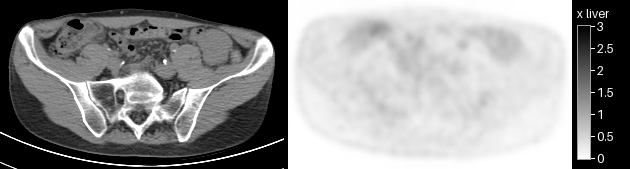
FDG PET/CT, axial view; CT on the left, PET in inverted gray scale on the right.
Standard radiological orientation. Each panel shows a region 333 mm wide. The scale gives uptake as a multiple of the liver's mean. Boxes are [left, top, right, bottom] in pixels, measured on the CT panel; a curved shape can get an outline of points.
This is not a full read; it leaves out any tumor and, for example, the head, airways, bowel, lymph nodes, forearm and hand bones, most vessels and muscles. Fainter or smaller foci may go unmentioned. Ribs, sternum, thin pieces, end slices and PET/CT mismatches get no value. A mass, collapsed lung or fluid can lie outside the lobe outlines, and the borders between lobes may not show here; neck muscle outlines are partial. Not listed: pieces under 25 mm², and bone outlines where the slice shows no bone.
Pelvic level.
The left iliac artery is at [171, 44, 177, 50]. The right iliac artery is at [104, 47, 117, 56]. Left iliac vein: [156, 64, 173, 78]. Right iliac vein at [107, 58, 117, 69]. Left deep back muscles, [144, 127, 172, 144], mean uptake 0.3 times the liver's. Right deep back muscles [107, 125, 132, 143]: mean uptake 0.3 times the liver's. The left gluteus maximus is at [195, 116, 223, 133]. Right gluteus maximus outline 45,109 52,109 76,119 83,126 86,136 81,136 57,122 45,112: mean uptake 0.3 times the liver's. Left gluteus medius, outline 266,64 270,67 269,75 252,96 212,116 200,116 213,92 230,82 252,75, mean uptake 0.3 times the liver's. The right gluteus medius is at outline 17,55 57,83 74,101 77,113 61,111 32,93 17,70, mean uptake 0.3 times the liver's. The left iliopsoas is at [171, 46, 250, 86], mean uptake 0.3 times the liver's. Right iliopsoas [38, 45, 106, 81]: mean uptake 0.4 times the liver's. The left ilium is at outline 261,38 270,43 271,55 252,72 229,78 215,86 204,99 189,136 180,141 175,130 175,121 184,107 188,91 212,86 241,72 252,62, mean uptake 0.4 times the liver's. The right ilium is at outline 27,26 33,32 34,51 42,63 70,81 86,83 87,95 101,112 105,122 106,128 100,136 96,136 85,124 69,87 28,57 19,38 20,32, mean uptake 0.5 times the liver's. Sacrum [87, 73, 185, 138]: mean uptake 0.5 times the liver's.